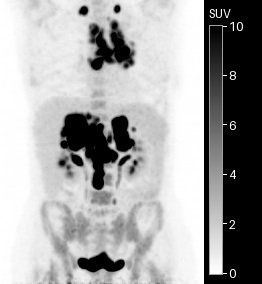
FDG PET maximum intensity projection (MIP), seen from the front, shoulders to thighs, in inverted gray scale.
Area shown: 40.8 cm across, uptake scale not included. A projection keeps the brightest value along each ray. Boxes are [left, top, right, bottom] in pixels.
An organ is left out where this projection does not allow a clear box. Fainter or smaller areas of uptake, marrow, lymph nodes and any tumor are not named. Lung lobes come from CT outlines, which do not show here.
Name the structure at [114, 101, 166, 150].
Spleen, projected value about SUV 2.1.
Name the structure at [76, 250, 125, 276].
Urinary bladder, peak above SUV 10, the top of the scale.
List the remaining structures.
Right kidney: [52, 127, 89, 185]; peak above SUV 10, the top of the scale
Left kidney: [110, 125, 151, 182]; peak above SUV 10, the top of the scale
Increased uptake in the chest, left of the midline covers [86, 16, 135, 72] (peak above SUV 10, the top of the scale). There is a focus of increased uptake in the lower neck or upper chest, right of the midline (peak above SUV 10, the top of the scale), at [77, 4, 89, 17]. There is a focus of increased uptake in the lower neck or upper chest, left of the midline (peak above SUV 10, the top of the scale), at [112, 4, 122, 15].
Further areas of uptake project over the abdomen or pelvis at [60, 110, 128, 190] and [70, 227, 80, 233]; highest among them: peak above SUV 10, the top of the scale.